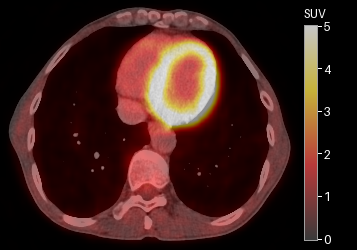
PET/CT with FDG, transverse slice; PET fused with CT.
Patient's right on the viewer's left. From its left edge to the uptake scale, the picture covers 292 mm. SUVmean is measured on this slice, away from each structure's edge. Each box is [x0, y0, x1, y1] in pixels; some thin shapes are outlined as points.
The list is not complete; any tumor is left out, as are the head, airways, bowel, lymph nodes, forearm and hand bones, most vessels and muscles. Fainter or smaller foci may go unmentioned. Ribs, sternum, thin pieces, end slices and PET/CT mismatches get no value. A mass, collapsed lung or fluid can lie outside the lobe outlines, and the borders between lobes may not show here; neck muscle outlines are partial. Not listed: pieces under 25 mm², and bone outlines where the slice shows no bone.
The slice passes through the chest.
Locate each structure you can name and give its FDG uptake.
Structures:
Left lower lobe: [170, 75, 268, 214]; SUVmean 0.5
Right lower lobe: [33, 55, 149, 216]; SUVmean 0.4
Right middle lobe: [65, 26, 152, 81]; SUVmean 0.3
Left upper lobe: outline 198,31 215,32 226,38 251,74 238,74 219,85 221,66 218,54 196,33; SUVmean 0.3
Myocardium: outline 190,38 206,41 214,49 220,76 209,107 189,121 175,121 156,108 152,88 164,58; above SUV 5, the top of the scale
Right atrium: [119, 83, 141, 99]
Left ventricle: [161, 46, 212, 111]; SUVmean 2.5
Right ventricle: [119, 34, 189, 93]; SUVmean 1.9
Aorta: [152, 128, 175, 151]; SUVmean 1.2
Inferior vena cava: [118, 102, 144, 124]; SUVmean 1.3
Left deep back muscles: [153, 209, 203, 233]; SUVmean 0.8
Right deep back muscles: [102, 209, 141, 233]; SUVmean 0.8
Sternum: [148, 12, 166, 26]
Vertebrae (parts of two levels): [128, 151, 169, 188] and outline 133,195 140,195 145,202 161,197 166,201 163,205 156,205 147,211 138,205 132,205 118,219 115,217 113,212 116,206 126,202 and [145, 217, 151, 228]; SUVmean 1.5
Right ribs: [47, 46, 69, 70] and [30, 92, 41, 111] and [28, 128, 34, 148] and [31, 165, 44, 197] and [64, 214, 92, 225]
Left ribs: [241, 54, 257, 76] and [259, 91, 272, 108] and [267, 125, 274, 144] and [259, 160, 268, 190] and [213, 208, 241, 224]